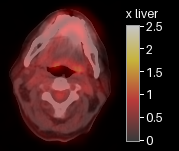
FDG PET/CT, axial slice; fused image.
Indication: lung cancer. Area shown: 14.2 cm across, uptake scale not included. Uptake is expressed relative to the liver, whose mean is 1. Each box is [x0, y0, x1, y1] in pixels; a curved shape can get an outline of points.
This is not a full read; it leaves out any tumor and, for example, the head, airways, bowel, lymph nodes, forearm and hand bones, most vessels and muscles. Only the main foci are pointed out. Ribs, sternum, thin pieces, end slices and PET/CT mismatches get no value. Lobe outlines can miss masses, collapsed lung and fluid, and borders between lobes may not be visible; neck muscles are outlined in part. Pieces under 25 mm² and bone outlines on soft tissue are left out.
Level of the upper cervical spine.
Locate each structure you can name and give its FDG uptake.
Cervical vertebra at [53, 77, 68, 89] and outline 76,84 80,87 75,92 77,98 66,106 62,117 56,117 54,115 55,108 50,102 43,99 43,95 48,93 56,103 60,104 75,90.